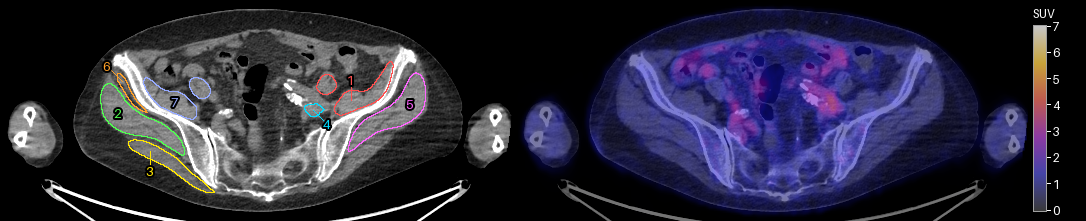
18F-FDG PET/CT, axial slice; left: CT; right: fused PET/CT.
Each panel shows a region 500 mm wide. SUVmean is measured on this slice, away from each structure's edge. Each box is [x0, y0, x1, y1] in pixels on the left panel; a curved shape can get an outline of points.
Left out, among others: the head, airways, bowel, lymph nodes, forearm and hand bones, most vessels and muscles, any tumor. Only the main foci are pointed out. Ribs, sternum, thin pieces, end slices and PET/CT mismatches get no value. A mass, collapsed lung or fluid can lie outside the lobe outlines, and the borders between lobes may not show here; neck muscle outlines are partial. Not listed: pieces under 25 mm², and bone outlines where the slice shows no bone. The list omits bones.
The slice passes through the pelvis.
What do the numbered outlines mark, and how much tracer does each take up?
1: left psoas and iliacus, SUVmean about 1.0
2: right gluteus medius, SUVmean about 0.9
3: right gluteus maximus, SUVmean about 0.8
4: left iliac vein
5: left gluteus medius, SUVmean about 0.8
6: right gluteus minimus
7: right psoas and iliacus, SUVmean about 0.9
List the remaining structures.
Left iliac artery: outline 289,79 314,90 328,103 328,107 325,109 302,94 298,95 297,102 292,100 293,92 285,86
Right iliac artery: [210, 92, 216, 99]
Left gluteus maximus: outline 382,136 388,136 389,140 381,149 344,178 331,182 352,154; SUVmean about 0.8